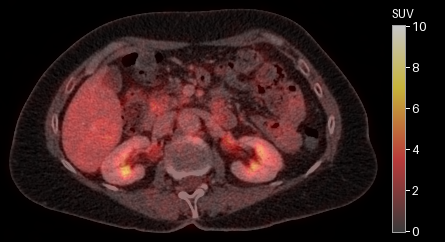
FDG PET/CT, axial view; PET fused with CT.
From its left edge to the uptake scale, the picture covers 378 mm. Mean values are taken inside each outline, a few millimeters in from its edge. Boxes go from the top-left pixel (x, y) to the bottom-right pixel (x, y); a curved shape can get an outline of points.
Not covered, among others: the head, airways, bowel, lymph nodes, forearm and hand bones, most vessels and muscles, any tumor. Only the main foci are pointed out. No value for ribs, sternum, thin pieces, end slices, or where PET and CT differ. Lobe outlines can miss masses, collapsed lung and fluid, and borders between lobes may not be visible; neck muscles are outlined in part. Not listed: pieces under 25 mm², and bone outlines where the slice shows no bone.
Abdominal level.
Structures:
- Gallbladder: (100, 67) to (121, 91); SUVmean 1.5, below the liver
- Left kidney: (231, 136) to (283, 182); SUVmean 3.0, similar to the liver
- Right kidney: (100, 136) to (149, 185); SUVmean 3.0, similar to the liver
- Liver: (62, 72) to (122, 171); SUVmean 2.8
- Pancreas: (150, 84) to (189, 112); SUVmean 2.4, similar to the liver
- Aorta: (177, 110) to (199, 132); SUVmean 1.9, below the liver
- Inferior vena cava: (154, 112) to (173, 135); SUVmean 1.9, below the liver
- Left deep back muscles: (200, 190) to (255, 215); SUVmean 0.9
- Right deep back muscles: (125, 195) to (187, 217); SUVmean 1.0
- Left psoas: (216, 155) to (224, 177)
- Right psoas: (154, 164) to (164, 185)
- Vertebrae (parts of two levels): (177, 136) to (206, 146) and (168, 167) to (206, 178) and (202, 183) to (207, 189) and (179, 189) to (204, 217)
- Right ribs: (66, 78) to (73, 91) and (53, 113) to (56, 131) and (62, 159) to (73, 171) and (103, 184) to (116, 189)
- Left ribs: (299, 61) to (309, 72) and (314, 84) to (321, 95) and (328, 115) to (333, 132) and (307, 161) to (321, 174)
On PET there is increased uptake at (248, 162) to (260, 172) and (257, 145) to (264, 158), in or next to the left kidney (brightest of these: peak SUV 5.4 in this picture). Increased uptake in or close to the right kidney lies at (120, 161) to (131, 177); peak SUV 6.1 in this picture.